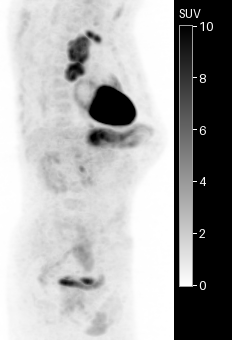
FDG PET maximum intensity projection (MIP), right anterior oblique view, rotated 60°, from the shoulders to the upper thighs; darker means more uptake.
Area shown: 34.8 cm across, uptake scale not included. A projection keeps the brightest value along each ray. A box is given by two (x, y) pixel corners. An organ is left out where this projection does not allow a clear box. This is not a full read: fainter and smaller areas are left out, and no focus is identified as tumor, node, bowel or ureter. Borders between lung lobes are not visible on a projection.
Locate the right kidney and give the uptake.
At (33, 148)-(73, 195); SUV up to 3.9 here.
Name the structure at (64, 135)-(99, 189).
Left kidney, SUV up to 5.4 here.
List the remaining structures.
Heart: (69, 72)-(138, 128); peak above the display maximum of SUV 10
Stomach with its contents: (78, 122)-(154, 165); peak above the display maximum of SUV 10
Bladder: (55, 273)-(106, 295); SUV up to 9.7 here
An area of increased uptake lies in the chest, right of the midline, covering (63, 29)-(103, 82); peak above the display maximum of SUV 10.
Further areas of uptake project over the abdomen or pelvis at (77, 246)-(88, 259); SUV up to 4.6 here.